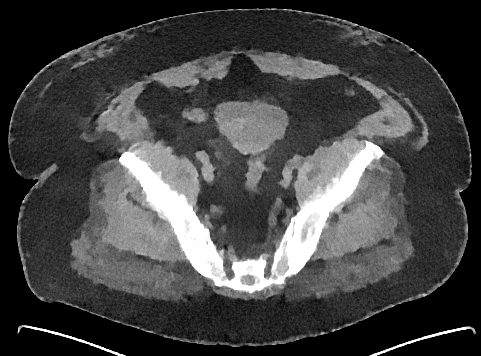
Axial CT, soft-tissue window.
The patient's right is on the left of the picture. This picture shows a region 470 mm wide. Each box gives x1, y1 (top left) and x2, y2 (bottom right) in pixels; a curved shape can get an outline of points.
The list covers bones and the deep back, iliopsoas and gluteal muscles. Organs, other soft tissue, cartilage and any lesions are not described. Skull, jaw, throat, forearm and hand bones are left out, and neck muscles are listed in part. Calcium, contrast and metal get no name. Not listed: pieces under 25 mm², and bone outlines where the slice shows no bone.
Pelvic level.
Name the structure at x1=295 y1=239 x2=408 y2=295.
Left gluteus maximus.
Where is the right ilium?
Outline 125,152 146,163 175,197 192,210 206,241 203,272 191,265 168,216 148,197 138,178 121,162.
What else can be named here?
Sacrum: outline 290,227 290,274 283,283 271,283 248,294 232,286 218,286 205,274 209,242 225,278 233,277 234,264 261,261 264,262 264,277 269,278
Left gluteus medius: x1=323 y1=171 x2=400 y2=255
Left iliopsoas: x1=295 y1=131 x2=365 y2=201
Right gluteus medius: x1=93 y1=176 x2=179 y2=257
Right gluteus minimus: outline 118,167 132,174 152,203 165,214 165,220 159,220 133,200 116,180
Right gluteus maximus: x1=76 y1=234 x2=200 y2=297
Left gluteus minimus: x1=344 y1=159 x2=382 y2=204
Left ilium: outline 368,141 381,149 381,155 366,164 350,194 330,210 312,254 293,274 291,239 297,215 336,183
Right iliopsoas: x1=135 y1=142 x2=195 y2=200